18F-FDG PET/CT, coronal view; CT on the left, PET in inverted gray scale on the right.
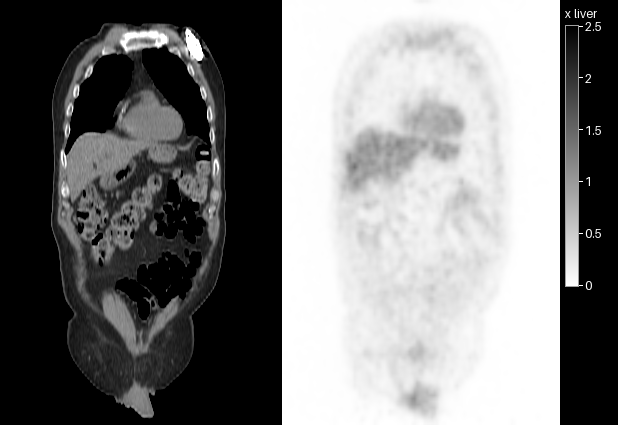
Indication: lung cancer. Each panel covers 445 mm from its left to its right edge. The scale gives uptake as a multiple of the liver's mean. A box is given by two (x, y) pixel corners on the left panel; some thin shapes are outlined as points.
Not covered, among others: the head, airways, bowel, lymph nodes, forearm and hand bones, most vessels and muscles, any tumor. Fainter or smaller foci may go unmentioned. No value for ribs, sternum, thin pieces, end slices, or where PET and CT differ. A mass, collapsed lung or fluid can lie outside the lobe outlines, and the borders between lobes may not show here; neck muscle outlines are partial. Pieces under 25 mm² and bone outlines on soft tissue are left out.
The plane lies in the front part of the trunk.
Liver, (67, 131)-(151, 199), here 0.9 times the whole liver's mean. Left lower lobe: (188, 128)-(209, 143). Right lower lobe at outline (82, 122) (101, 122) (102, 125) (105, 125) (105, 130) (82, 130) (81, 133) (74, 137) (70, 149) (65, 152) (71, 128) (74, 128) (75, 125) (81, 125). The right middle lobe is at (71, 84)-(122, 127), mean uptake 0.1 times the liver's. The left upper lobe is at (143, 50)-(207, 130), mean uptake 0.2 times the liver's. Right upper lobe, (85, 56)-(131, 93), mean uptake 0.1 times the liver's. The stomach is at (100, 159)-(134, 186) and (149, 144)-(177, 161), mean uptake 0.7 times the liver's. The myocardium is at (154, 106)-(183, 140). Left ventricle (159, 112)-(179, 136): mean uptake 0.8 times the liver's. The right ventricle is at (122, 91)-(163, 140), mean uptake 0.7 times the liver's. Sternum at (121, 31)-(158, 52). Right ribs at (85, 66)-(92, 77) and (74, 87)-(78, 96) and (67, 106)-(72, 115) and (65, 125)-(69, 136) and (61, 150)-(65, 168) and (61, 184)-(66, 193). Left ribs at (170, 47)-(179, 55) and (187, 66)-(193, 74) and (200, 87)-(205, 99) and (207, 109)-(211, 121) and (210, 131)-(213, 143) and (214, 159)-(218, 174).